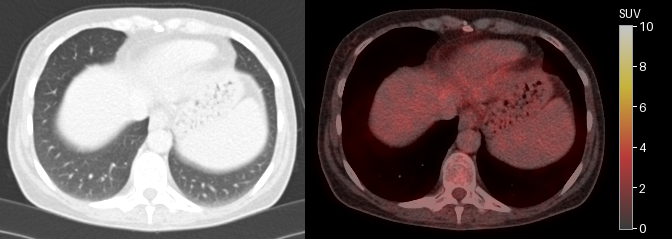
[18F]FDG PET/CT, axial slice (lung window); left: CT; right: fused PET/CT.
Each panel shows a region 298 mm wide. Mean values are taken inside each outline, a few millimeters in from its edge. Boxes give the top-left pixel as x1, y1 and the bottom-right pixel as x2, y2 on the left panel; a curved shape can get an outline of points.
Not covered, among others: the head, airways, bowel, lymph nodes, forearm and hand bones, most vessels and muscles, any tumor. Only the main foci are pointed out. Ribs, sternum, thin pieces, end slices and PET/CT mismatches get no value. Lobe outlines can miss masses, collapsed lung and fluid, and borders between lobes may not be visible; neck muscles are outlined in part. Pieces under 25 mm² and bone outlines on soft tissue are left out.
Lower chest and upper abdomen.
The liver is at x1=63 y1=68 x2=141 y2=143 and x1=162 y1=84 x2=179 y2=98, SUVmean 1.8. Left lower lobe outline 231,39 252,51 272,79 276,107 275,146 266,170 244,195 221,206 202,206 188,200 171,175 168,153 173,139 179,152 191,161 213,170 227,170 250,161 267,138 262,93 247,73 234,69 237,54: SUVmean 0.5. Right lower lobe, x1=33 y1=68 x2=149 y2=201, SUVmean 0.5. Right middle lobe x1=40 y1=28 x2=127 y2=76: SUVmean 0.2. Spleen, x1=183 y1=99 x2=262 y2=164, SUVmean 1.6. Stomach, x1=179 y1=73 x2=241 y2=136, SUVmean 1.6. Right ventricle x1=145 y1=41 x2=212 y2=78: SUVmean 1.5. Aorta x1=146 y1=130 x2=170 y2=152: SUVmean 1.4. Inferior vena cava x1=126 y1=94 x2=147 y2=118: SUVmean 1.7. Left deep back muscles x1=154 y1=207 x2=195 y2=224: SUVmean 0.9. Right deep back muscles x1=106 y1=207 x2=145 y2=223: SUVmean 1.1. The sternum is at x1=154 y1=24 x2=162 y2=30. Vertebrae (parts of two levels), x1=120 y1=153 x2=178 y2=210 and x1=146 y1=207 x2=153 y2=220, SUVmean 1.8. Right ribs: x1=45 y1=39 x2=61 y2=55 and x1=29 y1=79 x2=36 y2=96 and x1=28 y1=116 x2=32 y2=133 and x1=36 y1=162 x2=55 y2=190 and x1=91 y1=188 x2=133 y2=207. Left ribs at x1=236 y1=36 x2=253 y2=49 and x1=270 y1=70 x2=278 y2=86 and x1=277 y1=111 x2=282 y2=130 and x1=251 y1=164 x2=272 y2=193 and x1=167 y1=187 x2=199 y2=210.